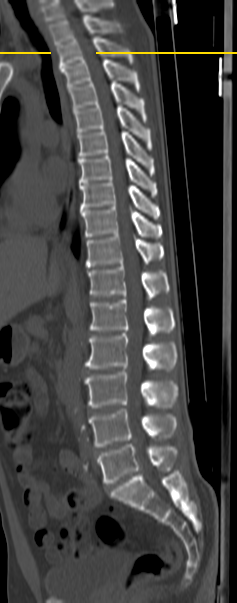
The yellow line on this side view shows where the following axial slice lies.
The line crosses the T3 vertebral body.
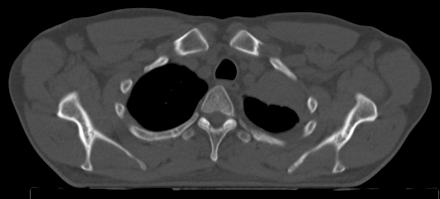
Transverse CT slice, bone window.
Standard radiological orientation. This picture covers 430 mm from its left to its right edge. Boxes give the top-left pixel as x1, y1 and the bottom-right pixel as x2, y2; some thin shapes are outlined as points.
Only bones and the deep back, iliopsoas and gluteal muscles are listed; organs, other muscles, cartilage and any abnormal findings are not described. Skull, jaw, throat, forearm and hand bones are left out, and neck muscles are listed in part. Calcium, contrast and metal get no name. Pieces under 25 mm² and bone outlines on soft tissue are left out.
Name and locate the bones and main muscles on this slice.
Labeled structures:
- T3: x1=201 y1=85 x2=233 y2=115 and outline 198,122 212,128 236,124 220,139 214,161 211,158 211,140 208,133 198,126
- Part of T4: x1=238 y1=131 x2=250 y2=141 and x1=183 y1=130 x2=193 y2=138 and x1=198 y1=117 x2=208 y2=124 and x1=224 y1=119 x2=234 y2=124
- Left rib 1: x1=270 y1=58 x2=296 y2=79
- Left rib 2: x1=308 y1=97 x2=316 y2=113
- Left rib 3: x1=302 y1=120 x2=315 y2=136
- Left rib 4: x1=240 y1=121 x2=282 y2=145
- Right rib 1: x1=143 y1=57 x2=167 y2=71
- Right rib 2: x1=120 y1=80 x2=132 y2=93
- Right rib 3: x1=116 y1=103 x2=124 y2=117
- Right rib 4: outline 195,113 199,114 197,119 181,134 173,137 148,141 130,130 130,126 136,126 150,132 169,131 186,123
- Left clavicle: x1=230 y1=30 x2=264 y2=55
- Right clavicle: x1=171 y1=28 x2=208 y2=55
- Left scapula: outline 357,93 373,101 377,116 372,121 360,123 339,151 338,158 344,168 332,172 334,152 330,147 324,147 316,151 318,156 316,153 308,155 290,172 291,165 303,153 341,125
- Right scapula: outline 70,92 78,94 95,126 141,160 143,167 115,146 102,141 97,141 92,148 92,170 81,166 85,151 78,137 78,128 56,112 61,98
- Left paraspinal muscles: x1=220 y1=135 x2=253 y2=162
- Right paraspinal muscles: x1=177 y1=132 x2=209 y2=161